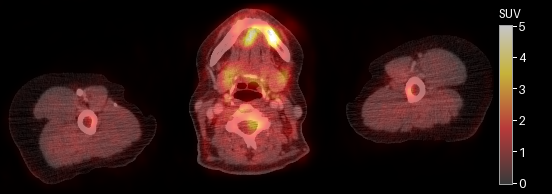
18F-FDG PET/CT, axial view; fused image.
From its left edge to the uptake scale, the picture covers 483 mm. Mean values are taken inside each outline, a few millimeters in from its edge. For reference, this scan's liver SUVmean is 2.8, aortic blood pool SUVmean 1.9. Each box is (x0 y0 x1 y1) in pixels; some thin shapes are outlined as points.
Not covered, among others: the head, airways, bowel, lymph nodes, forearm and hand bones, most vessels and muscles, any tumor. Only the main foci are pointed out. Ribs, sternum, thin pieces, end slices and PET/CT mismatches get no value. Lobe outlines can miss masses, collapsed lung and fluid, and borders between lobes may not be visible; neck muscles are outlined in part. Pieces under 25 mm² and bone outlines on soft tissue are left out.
Level of the middle cervical spine.
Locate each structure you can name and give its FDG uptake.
On this slice:
- Left humerus: (405 77 424 102); SUVmean 1.5
- Right humerus: (78 110 96 135); SUVmean 1.5
- Cervical vertebrae (parts of two levels): (240 104 252 109) and outline 254,110 258,110 259,115 269,121 269,126 257,132 253,138 255,148 246,145 245,139 238,132 226,129 226,123 233,120 234,113 249,115
A focus of increased uptake lies at the level of the middle of the neck, over 4 cm in front of the spine, at (266 29 277 44); peak above SUV 5, the top of the scale. There is a focus of increased uptake at the level of the middle of the neck, over 4 cm in front of the spine, near the midline (peak SUV 4.8 in this picture), at (245 28 256 42).